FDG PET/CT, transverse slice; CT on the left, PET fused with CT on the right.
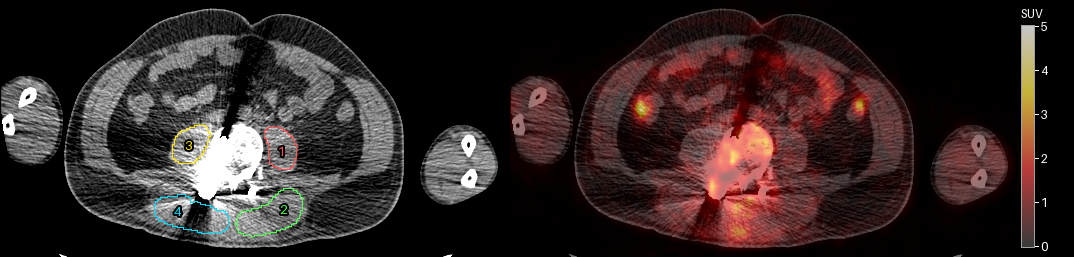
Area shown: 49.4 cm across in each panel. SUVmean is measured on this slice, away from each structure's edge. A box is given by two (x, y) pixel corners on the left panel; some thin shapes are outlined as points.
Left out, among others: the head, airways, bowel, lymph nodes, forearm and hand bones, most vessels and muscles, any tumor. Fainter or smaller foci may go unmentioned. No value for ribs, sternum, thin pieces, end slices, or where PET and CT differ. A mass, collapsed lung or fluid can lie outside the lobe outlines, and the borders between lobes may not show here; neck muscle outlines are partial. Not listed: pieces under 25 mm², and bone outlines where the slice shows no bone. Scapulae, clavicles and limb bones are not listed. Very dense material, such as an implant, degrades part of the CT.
Abdominal level.
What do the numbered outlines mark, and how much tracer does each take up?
1: left psoas, SUVmean about 0.7
2: left deep back muscles, SUVmean about 0.8
3: right psoas, SUVmean about 0.5
4: right deep back muscles, SUVmean about 0.9
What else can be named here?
Vertebra: (192, 124)-(261, 189); SUVmean about 2.1